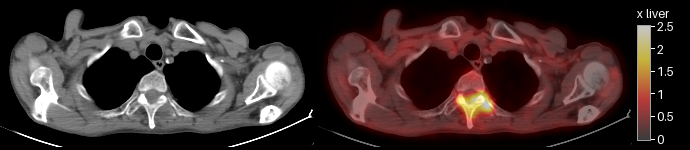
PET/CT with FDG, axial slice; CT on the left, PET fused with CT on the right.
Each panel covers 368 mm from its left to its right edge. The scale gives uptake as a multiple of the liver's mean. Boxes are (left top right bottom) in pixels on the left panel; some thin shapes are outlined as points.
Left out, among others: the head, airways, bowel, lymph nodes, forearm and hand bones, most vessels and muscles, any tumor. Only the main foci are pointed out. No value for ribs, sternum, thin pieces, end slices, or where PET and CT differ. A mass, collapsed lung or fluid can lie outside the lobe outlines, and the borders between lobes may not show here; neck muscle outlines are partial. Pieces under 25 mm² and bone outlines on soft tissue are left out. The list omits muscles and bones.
The slice passes through the thoracic inlet.
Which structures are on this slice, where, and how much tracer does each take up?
On this slice:
Upper lobe of the left lung: (164 52 217 109); about 0.1 x liver
Upper lobe of the right lung: (85 49 152 109); about 0.2 x liver
Left lobe of the thyroid: (156 37 167 46)
Right lobe of the thyroid: (141 37 155 47)
Focal uptake in the chest, near the midline, next to the spine and the left paraspinal muscles, at (145 91 174 117): peak above the display maximum of 2.5 x liver. Uptake next to a vertebra can come from degenerative change or muscle, though infection, inflammation or a tumor can look alike.